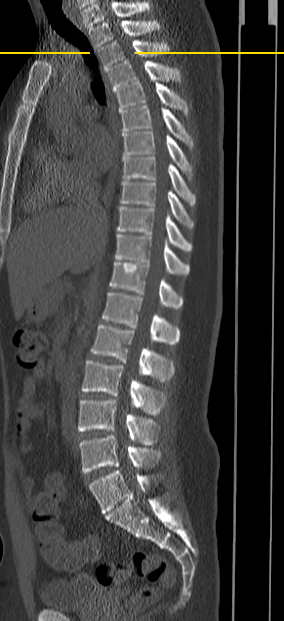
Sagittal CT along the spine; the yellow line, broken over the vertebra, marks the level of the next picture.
Level: T3.
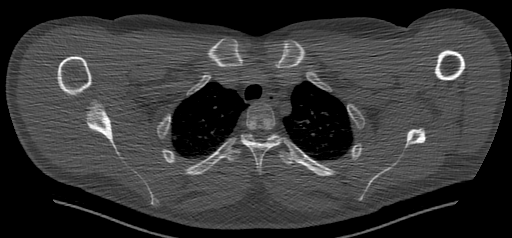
Transverse CT slice, bone window.
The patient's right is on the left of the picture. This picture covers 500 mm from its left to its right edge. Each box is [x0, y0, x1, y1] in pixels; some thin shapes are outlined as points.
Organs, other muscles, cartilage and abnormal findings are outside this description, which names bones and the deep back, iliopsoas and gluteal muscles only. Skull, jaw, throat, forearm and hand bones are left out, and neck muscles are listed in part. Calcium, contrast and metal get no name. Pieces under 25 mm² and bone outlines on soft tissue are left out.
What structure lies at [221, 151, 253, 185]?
Right deep back muscles.
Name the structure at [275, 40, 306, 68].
Left clavicle.
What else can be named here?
Part of T4: [280, 151, 291, 162] and [228, 149, 239, 159] and [268, 136, 277, 139]
Right clavicle: [206, 39, 242, 66]
Left scapula: outline 411,128 424,129 424,142 409,145 394,165 371,182 360,199 368,182 400,156
Right scapula: outline 95,100 103,105 111,121 114,143 128,166 109,141 87,125 86,112 and [131, 168, 157, 204]
Left deep back muscles: [264, 154, 294, 184]
Right 2nd rib: [157, 116, 170, 138]
Left humerus: [434, 49, 465, 80]
T3 vertebra: [246, 103, 274, 128] and outline 244,134 251,142 273,142 279,139 279,144 272,145 263,153 260,160 260,173 257,170 254,154 241,141 241,136
Right humerus: [57, 55, 92, 96]
Right 4th rib: outline 233,137 235,141 226,156 222,156 203,172 186,173 188,172 186,169 211,156
Right 1st rib: [186, 76, 210, 95]
Left 4th rib: outline 284,137 318,165 331,169 333,173 318,175 295,161 290,148 284,143
Right 3rd rib: [163, 149, 174, 162]
Left 2nd rib: [348, 105, 364, 128]
Left 3rd rib: [352, 145, 360, 159]
Left 1st rib: [306, 72, 331, 91]